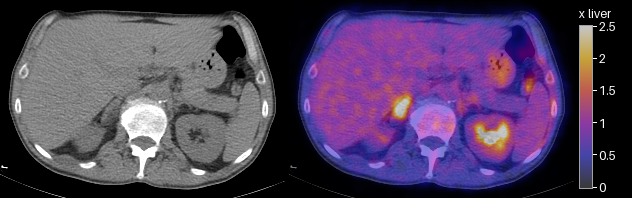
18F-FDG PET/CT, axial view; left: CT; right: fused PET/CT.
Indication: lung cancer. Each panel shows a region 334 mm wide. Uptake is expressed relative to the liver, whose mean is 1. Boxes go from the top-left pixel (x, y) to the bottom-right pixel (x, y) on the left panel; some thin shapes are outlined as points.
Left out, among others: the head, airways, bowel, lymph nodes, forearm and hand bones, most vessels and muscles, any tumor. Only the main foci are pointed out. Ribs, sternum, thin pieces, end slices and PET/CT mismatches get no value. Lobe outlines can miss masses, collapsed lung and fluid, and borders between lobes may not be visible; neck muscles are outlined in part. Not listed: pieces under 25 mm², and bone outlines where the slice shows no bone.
Abdomen.
Left adrenal gland: (177, 96) to (189, 106). Right adrenal gland (104, 96) to (122, 116): no mean, as the focus overlaps it. Left kidney, (175, 114) to (223, 162), mean uptake 1.4 times the liver's. Right kidney: (74, 124) to (104, 150). Liver, (22, 19) to (215, 148), here 1.0 times the whole liver's mean. Pancreas outline (184, 68) (190, 71) (187, 81) (190, 87) (200, 87) (209, 95) (226, 96) (231, 99) (232, 108) (218, 111) (190, 103) (183, 95) (184, 80) (179, 72): mean uptake 0.8 times the liver's. The spleen is at (223, 82) to (259, 161), mean uptake 1.0 times the liver's. The stomach is at (188, 51) to (226, 88), mean uptake 1.4 times the liver's. The aorta is at (149, 83) to (169, 100), mean uptake 0.9 times the liver's. Inferior vena cava at (115, 78) to (139, 95). Left deep back muscles, (146, 156) to (192, 183), mean uptake 0.6 times the liver's. Right deep back muscles (95, 155) to (137, 178): mean uptake 0.5 times the liver's. The left psoas is at (165, 134) to (169, 142). Right psoas: (117, 127) to (123, 140). The vertebra is at (123, 106) to (165, 141) and outline (132, 146) (142, 151) (155, 148) (153, 155) (148, 156) (144, 161) (141, 177) (137, 176) (140, 171) (140, 158) (132, 153), mean uptake 1.1 times the liver's. Right ribs at (19, 70) to (27, 77) and (15, 99) to (20, 112) and (35, 145) to (49, 158) and (80, 163) to (95, 167). Left ribs: (257, 72) to (264, 83) and (263, 102) to (267, 116) and (235, 150) to (250, 162) and (191, 169) to (204, 174).
Increased uptake in or close to the left kidney lies at (187, 124) to (218, 146); peak above 2.5 times the liver's mean, the top of the scale.
A focus of increased uptake lies at the edge of the right adrenal gland, at (105, 97) to (120, 117); peak above 2.5 times the liver's mean, the top of the scale.